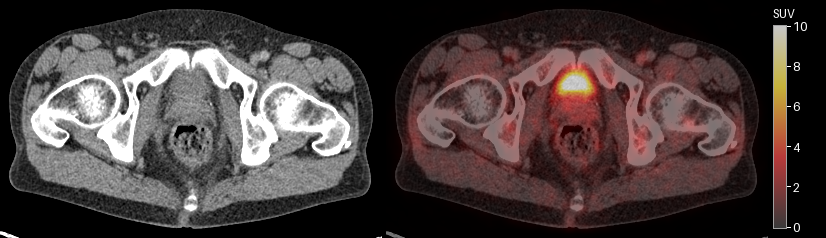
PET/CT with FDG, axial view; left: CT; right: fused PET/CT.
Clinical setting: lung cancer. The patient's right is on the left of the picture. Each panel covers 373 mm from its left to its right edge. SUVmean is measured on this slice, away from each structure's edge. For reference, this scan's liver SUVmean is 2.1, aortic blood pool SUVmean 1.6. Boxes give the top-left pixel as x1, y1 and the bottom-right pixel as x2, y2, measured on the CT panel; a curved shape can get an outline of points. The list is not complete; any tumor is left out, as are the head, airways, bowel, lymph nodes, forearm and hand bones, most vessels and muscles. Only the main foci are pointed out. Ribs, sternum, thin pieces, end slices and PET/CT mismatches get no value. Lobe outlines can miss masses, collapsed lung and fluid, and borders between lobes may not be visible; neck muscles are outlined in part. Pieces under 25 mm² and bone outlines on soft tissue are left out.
Pelvic level.
The urinary bladder is at x1=169 y1=69 x2=210 y2=96, peak above SUV 10, the top of the scale. Left femoral artery: x1=260 y1=50 x2=268 y2=60. Right femoral artery: x1=117 y1=47 x2=125 y2=54. Left femoral vein: x1=251 y1=54 x2=259 y2=65. Right femoral vein at x1=124 y1=49 x2=133 y2=59. Left gluteus maximus, x1=206 y1=158 x2=347 y2=206, SUVmean 0.8. Right gluteus maximus, x1=30 y1=147 x2=171 y2=205, SUVmean 0.8. Left iliopsoas, x1=271 y1=55 x2=310 y2=86, SUVmean 1.2. The right iliopsoas is at x1=81 y1=50 x2=116 y2=69, SUVmean 1.1. Left acetabulum, ischium and pubic bone outline 207,47 216,49 227,63 256,81 250,111 255,117 260,115 270,121 276,132 276,140 268,147 268,157 263,162 249,165 241,159 243,127 240,106 244,97 241,84 232,82 223,88 205,69 192,65 195,52: SUVmean 1.5. Right acetabulum, ischium and pubic bone outline 171,47 183,50 188,62 175,68 157,85 143,83 137,87 139,108 131,143 133,154 131,160 118,159 110,153 98,132 104,123 125,114 129,108 123,78 130,77: SUVmean 1.4. Coccyx or lowest sacrum at x1=184 y1=192 x2=196 y2=210. Left femur x1=259 y1=82 x2=350 y2=155: SUVmean 0.7. The right femur is at x1=31 y1=74 x2=120 y2=146, SUVmean 0.7.